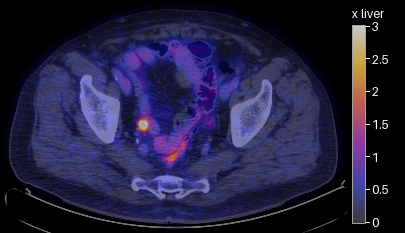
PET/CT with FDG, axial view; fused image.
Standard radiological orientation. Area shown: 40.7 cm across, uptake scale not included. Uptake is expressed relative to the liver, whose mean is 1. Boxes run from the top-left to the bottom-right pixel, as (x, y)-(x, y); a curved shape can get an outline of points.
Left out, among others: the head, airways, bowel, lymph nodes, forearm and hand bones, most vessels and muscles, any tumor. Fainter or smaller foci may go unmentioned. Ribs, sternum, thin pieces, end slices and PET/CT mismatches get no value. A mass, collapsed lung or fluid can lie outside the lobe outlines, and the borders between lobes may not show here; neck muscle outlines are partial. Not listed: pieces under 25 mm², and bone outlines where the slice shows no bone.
Pelvis.
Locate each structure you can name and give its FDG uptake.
Left external iliac artery: (231, 78)-(238, 88). Right external iliac artery: (112, 69)-(120, 80). The left external iliac vein is at (220, 83)-(232, 99). Right external iliac vein at (119, 76)-(130, 94). The left gluteus maximus is at (208, 152)-(314, 202), mean uptake 0.3 times the liver's. Right gluteus maximus (33, 138)-(131, 199): mean uptake 0.3 times the liver's. Left gluteus medius, (246, 83)-(315, 160), mean uptake 0.3 times the liver's. Right gluteus medius (36, 79)-(75, 150): mean uptake 0.3 times the liver's. The left gluteus minimus is at outline (282, 81) (291, 85) (286, 112) (263, 139) (256, 141) (256, 136) (276, 106) (277, 87), mean uptake 0.3 times the liver's. Right gluteus minimus outline (61, 76) (69, 79) (75, 105) (92, 131) (93, 138) (85, 136) (77, 129) (63, 107) (58, 84): mean uptake 0.3 times the liver's. Left iliopsoas, (231, 62)-(279, 102), mean uptake 0.2 times the liver's. Right iliopsoas (72, 59)-(117, 97): mean uptake 0.4 times the liver's. Left ilium, (231, 80)-(271, 146), mean uptake 0.4 times the liver's. Right ilium (80, 75)-(119, 142): mean uptake 0.5 times the liver's. Sacrum, (132, 176)-(208, 198), mean uptake 0.5 times the liver's.
Further areas of uptake in the abdomen or pelvis: (138, 119)-(147, 130); peak above 3 times the liver's mean, the top of the scale.